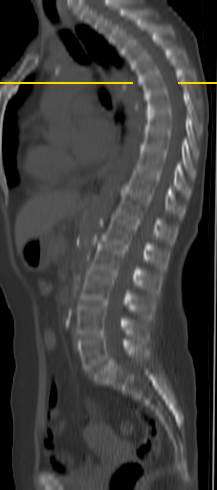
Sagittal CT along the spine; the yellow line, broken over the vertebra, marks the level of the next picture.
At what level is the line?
Level: T6.
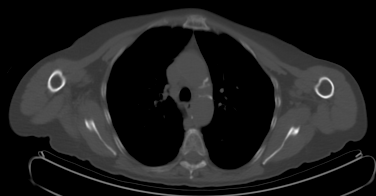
Transverse CT slice, bone window.
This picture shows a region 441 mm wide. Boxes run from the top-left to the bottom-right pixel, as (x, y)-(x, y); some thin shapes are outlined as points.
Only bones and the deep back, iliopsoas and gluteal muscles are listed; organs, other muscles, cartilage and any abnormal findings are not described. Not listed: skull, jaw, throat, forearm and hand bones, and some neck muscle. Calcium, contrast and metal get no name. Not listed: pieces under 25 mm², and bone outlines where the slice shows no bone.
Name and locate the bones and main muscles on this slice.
The T6 vertebra is at (183, 130)-(204, 155) and (181, 161)-(205, 173). The left 2nd rib is at (241, 41)-(255, 57). Left 3rd rib at (271, 78)-(277, 88). Left 4th rib at (275, 97)-(279, 107). The left 5th rib is at (271, 117)-(275, 129). The left 6th rib is at (252, 147)-(263, 163). Right 3rd rib at (110, 39)-(129, 65). Right 4th rib at (101, 84)-(105, 98). Right 5th rib at (105, 110)-(111, 124). The right 6th rib is at (114, 137)-(124, 153). The right 7th rib is at (152, 167)-(165, 170). Sternum at (184, 17)-(208, 29). The left humerus is at (314, 75)-(333, 98). Right humerus at (47, 68)-(66, 91). Left scapula at (263, 125)-(299, 163). The right scapula is at (85, 118)-(115, 153). The left deep back muscles are at (195, 168)-(213, 178). Right deep back muscles: (171, 167)-(187, 176).